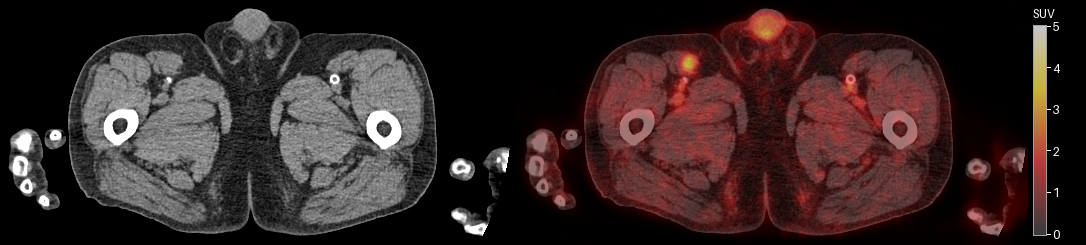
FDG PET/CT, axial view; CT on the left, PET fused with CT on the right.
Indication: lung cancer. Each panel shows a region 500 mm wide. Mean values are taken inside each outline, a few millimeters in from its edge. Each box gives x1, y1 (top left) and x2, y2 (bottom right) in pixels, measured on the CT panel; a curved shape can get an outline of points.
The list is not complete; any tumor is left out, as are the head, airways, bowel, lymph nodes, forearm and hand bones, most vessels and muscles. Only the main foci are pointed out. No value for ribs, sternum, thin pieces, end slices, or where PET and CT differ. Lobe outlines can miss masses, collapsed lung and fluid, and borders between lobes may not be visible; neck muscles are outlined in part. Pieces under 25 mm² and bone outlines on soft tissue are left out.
Upper thighs.
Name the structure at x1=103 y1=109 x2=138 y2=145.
Right femur, SUVmean 0.7.
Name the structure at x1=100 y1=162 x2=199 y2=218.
Right gluteus maximus, SUVmean 0.7.
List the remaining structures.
Left femur: x1=366 y1=110 x2=401 y2=148; SUVmean 0.8
Left gluteus maximus: x1=311 y1=157 x2=402 y2=219; SUVmean 0.6